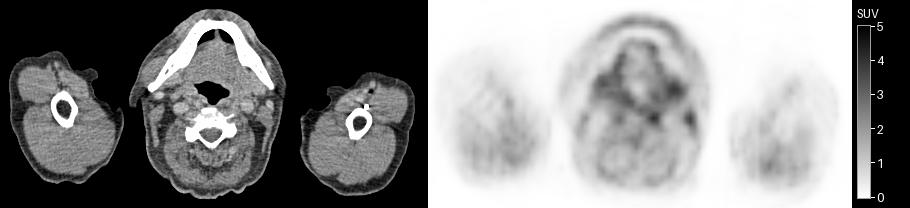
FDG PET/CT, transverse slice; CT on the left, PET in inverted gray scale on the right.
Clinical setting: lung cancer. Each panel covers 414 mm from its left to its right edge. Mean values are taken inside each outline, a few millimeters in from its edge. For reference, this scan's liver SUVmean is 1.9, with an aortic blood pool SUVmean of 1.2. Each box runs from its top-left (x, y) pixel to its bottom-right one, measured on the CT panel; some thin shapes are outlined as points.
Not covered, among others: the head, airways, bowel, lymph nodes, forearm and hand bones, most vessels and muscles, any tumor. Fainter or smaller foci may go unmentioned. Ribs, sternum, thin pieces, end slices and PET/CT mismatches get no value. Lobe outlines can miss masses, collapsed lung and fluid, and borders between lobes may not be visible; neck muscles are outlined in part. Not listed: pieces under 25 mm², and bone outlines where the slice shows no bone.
Level of the upper cervical spine.
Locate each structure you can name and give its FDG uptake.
[{"structure": "left humerus", "location": "(346, 105) to (371, 140)", "uptake": "SUVmean about 0.6"}, {"structure": "right humerus", "location": "(51, 92) to (77, 128)", "uptake": "SUVmean about 0.8"}, {"structure": "cervical vertebrae (parts of two levels)", "location": "(202, 108) to (215, 113) and (185, 113) to (236, 148)"}]
An area of increased uptake lies at the level of the upper neck, near the midline, next to the spine, covering (167, 54) to (256, 124); peak SUV 4.1 in this picture. There is a focus of increased uptake at the level of the upper neck, far left of the midline (peak SUV 3.8 in this picture), at (256, 111) to (266, 127). A focus of increased uptake lies at the level of the upper neck, right of the midline, next to the spine, at (188, 115) to (194, 122); peak SUV 2.8 in this picture. At the edge of a vertebra, degenerative change or muscle can take up FDG; infection, inflammation or a tumor can look the same.